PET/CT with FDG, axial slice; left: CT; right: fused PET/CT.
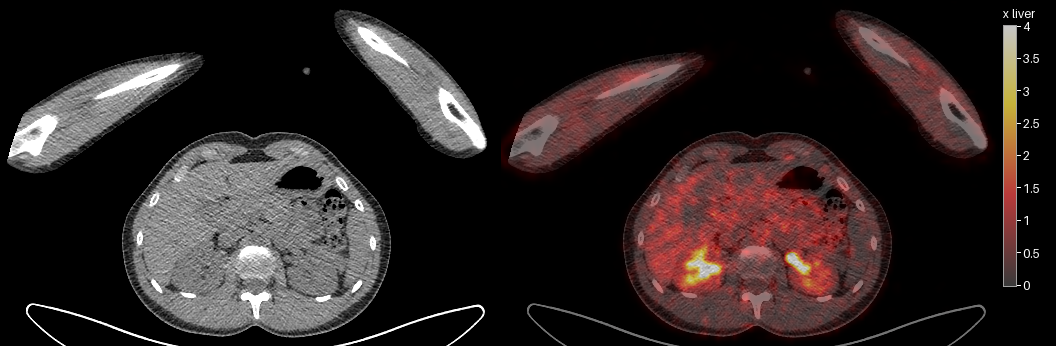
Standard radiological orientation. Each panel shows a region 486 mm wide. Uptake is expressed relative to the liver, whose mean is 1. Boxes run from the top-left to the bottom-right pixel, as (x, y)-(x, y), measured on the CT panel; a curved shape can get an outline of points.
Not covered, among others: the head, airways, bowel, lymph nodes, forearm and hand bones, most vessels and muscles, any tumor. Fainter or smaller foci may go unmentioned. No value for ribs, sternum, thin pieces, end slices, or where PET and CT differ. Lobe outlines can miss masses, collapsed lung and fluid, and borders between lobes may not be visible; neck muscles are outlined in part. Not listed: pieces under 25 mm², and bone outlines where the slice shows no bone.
The slice passes through the abdomen.
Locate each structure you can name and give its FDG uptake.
[{"structure": "gallbladder", "location": "(198, 204)-(211, 217)"}, {"structure": "left kidney", "location": "(287, 251)-(337, 293)"}, {"structure": "right kidney", "location": "(173, 244)-(223, 290)"}, {"structure": "liver", "location": "outline (282, 158) (298, 159) (304, 163) (288, 168) (275, 181) (271, 191) (243, 198) (226, 194) (213, 201) (211, 206) (198, 204) (197, 211) (215, 227) (211, 240) (193, 247) (175, 261) (168, 284) (159, 284) (152, 277) (144, 261) (144, 232) (159, 198) (167, 190) (193, 167) (204, 162) (222, 159) (258, 162)", "uptake": "here 0.8 times the whole liver's mean"}, {"structure": "pancreas", "location": "(224, 196)-(287, 224)", "uptake": "mean uptake 0.8 times the liver's"}, {"structure": "spleen", "location": "(333, 213)-(367, 286)"}, {"structure": "stomach", "location": "(272, 164)-(329, 198)", "uptake": "mean uptake 0.3 times the liver's"}, {"structure": "aorta", "location": "(253, 227)-(266, 240)"}, {"structure": "inferior vena cava", "location": "(219, 225)-(241, 246)", "uptake": "mean uptake 0.7 times the liver's"}, {"structure": "left deep back muscles", "location": "(263, 296)-(334, 327)", "uptake": "mean uptake 0.3 times the liver's"}, {"structure": "right deep back muscles", "location": "(174, 297)-(250, 325)", "uptake": "mean uptake 0.3 times the liver's"}, {"structure": "left psoas", "location": "(277, 265)-(283, 282)"}, {"structure": "right psoas", "location": "(226, 265)-(233, 284)"}, {"structure": "vertebrae (parts of two levels)", "location": "(241, 246)-(267, 255) and (241, 293)-(268, 318)"}, {"structure": "right ribs", "location": "(151, 194)-(157, 205) and (137, 233)-(142, 244) and (152, 280)-(160, 292) and (181, 293)-(194, 298)"}, {"structure": "left ribs", "location": "(337, 177)-(347, 190) and (355, 200)-(362, 210) and (371, 237)-(374, 248) and (352, 282)-(360, 292) and (317, 296)-(330, 301)"}]
On PET there is increased uptake at (285, 252)-(309, 275) and (304, 280)-(310, 286), in or next to the left kidney (highest among them: peak over 4 x liver, where the scale ends). Increased uptake in or close to the right kidney lies at (183, 246)-(220, 284); peak over 4 x liver, where the scale ends.